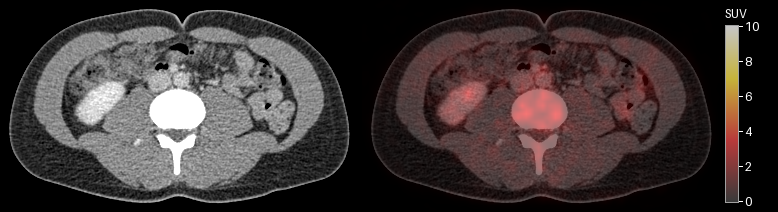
[18F]FDG PET/CT, axial view; left: CT; right: fused PET/CT.
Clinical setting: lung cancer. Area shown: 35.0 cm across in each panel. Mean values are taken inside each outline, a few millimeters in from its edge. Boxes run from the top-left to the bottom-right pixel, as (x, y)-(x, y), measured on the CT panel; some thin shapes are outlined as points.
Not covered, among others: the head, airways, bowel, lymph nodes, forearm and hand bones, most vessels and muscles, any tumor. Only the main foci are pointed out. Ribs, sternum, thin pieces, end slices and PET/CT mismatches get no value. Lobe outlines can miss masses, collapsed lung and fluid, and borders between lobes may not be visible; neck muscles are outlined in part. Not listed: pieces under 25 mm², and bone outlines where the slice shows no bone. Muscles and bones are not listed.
Abdomen.
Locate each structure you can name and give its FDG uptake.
Anatomy and uptake:
Right kidney: (76, 81)-(124, 123); SUVmean 1.9
Aorta: (174, 72)-(188, 86)
Inferior vena cava: (148, 75)-(170, 91); SUVmean 1.4